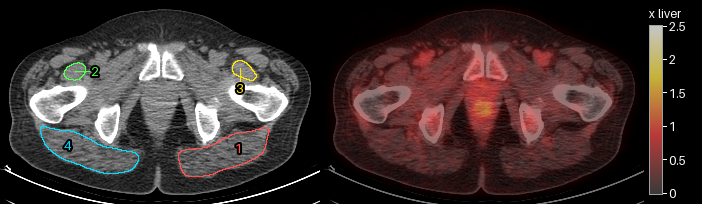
18F-FDG PET/CT, transverse slice; CT on the left, PET fused with CT on the right.
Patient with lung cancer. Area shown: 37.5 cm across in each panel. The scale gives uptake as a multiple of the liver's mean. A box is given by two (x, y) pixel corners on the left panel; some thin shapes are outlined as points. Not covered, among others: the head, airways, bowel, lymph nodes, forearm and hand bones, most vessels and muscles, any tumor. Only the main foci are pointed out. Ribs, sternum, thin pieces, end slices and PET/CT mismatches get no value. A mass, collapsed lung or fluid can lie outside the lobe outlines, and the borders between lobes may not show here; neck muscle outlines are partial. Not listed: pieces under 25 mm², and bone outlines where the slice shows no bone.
The slice passes through the pelvis.
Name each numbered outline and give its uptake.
1: left gluteus maximus, mean uptake 0.2 times the liver's
2: right iliopsoas, mean uptake 0.4 times the liver's
3: left iliopsoas, mean uptake 0.3 times the liver's
4: right gluteus maximus, mean uptake 0.3 times the liver's
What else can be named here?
Left femoral vein: (211, 53)-(216, 59)
Left ischium: (195, 103)-(219, 142); mean uptake 0.6 times the liver's
Left pubic body: (162, 50)-(182, 80); mean uptake 0.7 times the liver's
Right ischium: (95, 105)-(119, 142); mean uptake 0.6 times the liver's
Right pubic body: (139, 44)-(159, 80); mean uptake 0.7 times the liver's
Left femur: (228, 82)-(286, 121); mean uptake 0.2 times the liver's
Right femur: (30, 85)-(87, 122); mean uptake 0.2 times the liver's